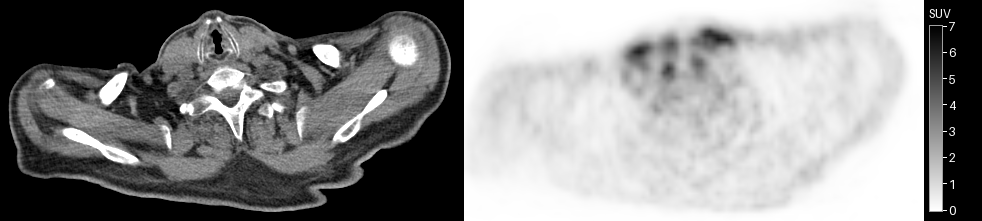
FDG PET/CT, axial view; CT on the left, PET in inverted gray scale on the right.
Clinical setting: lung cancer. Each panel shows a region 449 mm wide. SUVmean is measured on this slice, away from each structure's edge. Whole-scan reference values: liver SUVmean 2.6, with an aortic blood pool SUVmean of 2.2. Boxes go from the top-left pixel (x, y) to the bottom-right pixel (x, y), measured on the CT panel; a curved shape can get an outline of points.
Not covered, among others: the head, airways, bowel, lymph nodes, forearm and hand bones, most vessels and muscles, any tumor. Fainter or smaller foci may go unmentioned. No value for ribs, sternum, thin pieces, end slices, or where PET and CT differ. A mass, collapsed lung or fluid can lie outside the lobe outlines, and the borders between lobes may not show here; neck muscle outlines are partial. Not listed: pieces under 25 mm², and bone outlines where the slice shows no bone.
Level of the thoracic inlet.
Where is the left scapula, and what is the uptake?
Outline (379, 91) (384, 91) (384, 99) (362, 116) (350, 137) (335, 142) (334, 134); SUVmean 0.9.
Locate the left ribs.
At (260, 81) to (285, 92) and (270, 103) to (283, 111).
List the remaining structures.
Right deep back muscles: (200, 115) to (231, 151); SUVmean 1.1
Right clavicle: (99, 72) to (127, 103); SUVmean 1.0
Right scapula: outline (69, 128) (81, 130) (102, 144) (113, 145) (138, 161) (130, 164) (113, 160) (98, 148) (67, 136) (63, 131) and (39, 80) to (55, 95); SUVmean 0.8
Left clavicle: (313, 44) to (338, 65); SUVmean 1.2
Vertebrae (parts of three levels): (208, 67) to (244, 87) and outline (237, 84) (264, 93) (252, 100) (242, 113) (241, 140) (235, 137) (228, 119) (217, 109) (189, 114) (192, 102) (203, 96) (216, 98) (225, 107) (234, 107) (243, 89) (235, 87) and (258, 104) to (271, 117); SUVmean 2.0
Left humerus: (386, 33) to (419, 68); SUVmean 0.5
Right rib: (180, 103) to (191, 112)
Left deep back muscles: (245, 115) to (273, 149); SUVmean 1.1
There is a focus of increased uptake in the lower neck, left of the midline (peak SUV 6.3 in this picture), at (228, 28) to (269, 49). There is a focus of increased uptake in the lower neck, right of the midline (peak SUV 6.1 in this picture), at (162, 43) to (188, 68). Focal uptake in the lower neck, right of the midline, next to the spine, at (197, 61) to (210, 80): peak SUV 5.5 in this picture. A focus of increased uptake lies in the lower neck, right of the midline, at (198, 38) to (213, 54); peak SUV 4.7 in this picture. Focal uptake in the lower neck, near the midline, next to the spine, at (228, 57) to (239, 69): peak SUV 4.4 in this picture.